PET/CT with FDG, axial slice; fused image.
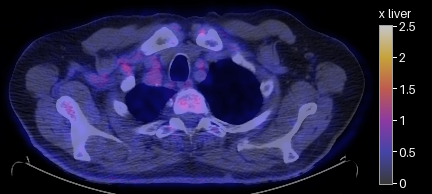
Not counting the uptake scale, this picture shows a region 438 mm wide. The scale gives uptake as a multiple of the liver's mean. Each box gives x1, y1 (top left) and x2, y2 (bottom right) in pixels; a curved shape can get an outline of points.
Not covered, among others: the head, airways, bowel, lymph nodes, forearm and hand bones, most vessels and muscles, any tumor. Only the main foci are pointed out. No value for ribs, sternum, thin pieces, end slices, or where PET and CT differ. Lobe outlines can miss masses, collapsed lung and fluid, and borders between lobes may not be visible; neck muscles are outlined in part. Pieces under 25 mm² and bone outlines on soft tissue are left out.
The slice passes through the thoracic inlet.
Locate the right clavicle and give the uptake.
At x1=140 y1=27 x2=177 y2=54; mean uptake 0.3 times the liver's.
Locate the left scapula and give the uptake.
Outline 309,102 316,107 314,112 303,119 292,137 291,146 297,155 294,160 285,161 282,150 276,146 240,148 245,140 265,144 286,134 296,122 300,107; mean uptake 0.3 times the liver's.
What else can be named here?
Vertebrae (parts of two levels): x1=174 y1=89 x2=205 y2=113 and x1=198 y1=118 x2=224 y2=136 and x1=157 y1=119 x2=182 y2=137 and x1=176 y1=125 x2=184 y2=129; mean uptake 0.8 times the liver's
Left upper lobe: x1=200 y1=60 x2=261 y2=123; mean uptake 0.2 times the liver's
Right scapula: outline 62,96 72,97 89,122 112,137 88,137 84,142 88,159 74,156 71,123 56,108 56,102; mean uptake 0.6 times the liver's
Left deep back muscles: x1=195 y1=132 x2=221 y2=156; mean uptake 0.4 times the liver's
Right thyroid lobe: x1=160 y1=48 x2=180 y2=64
Right deep back muscles: x1=157 y1=132 x2=185 y2=155; mean uptake 0.4 times the liver's
Right ribs: x1=122 y1=77 x2=134 y2=91 and x1=115 y1=102 x2=128 y2=115 and x1=137 y1=124 x2=154 y2=134
Left clavicle: x1=197 y1=29 x2=222 y2=50; mean uptake 0.5 times the liver's
Left ribs: x1=234 y1=55 x2=252 y2=70 and x1=260 y1=82 x2=272 y2=96 and outline 267,111 264,119 252,128 235,132 226,131 210,117 231,125 240,125
Left thyroid lobe: x1=181 y1=47 x2=199 y2=59
Right upper lobe: x1=127 y1=84 x2=173 y2=120; mean uptake 0.3 times the liver's